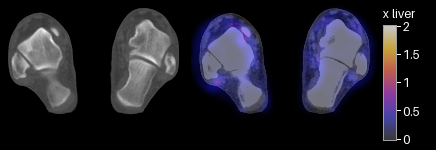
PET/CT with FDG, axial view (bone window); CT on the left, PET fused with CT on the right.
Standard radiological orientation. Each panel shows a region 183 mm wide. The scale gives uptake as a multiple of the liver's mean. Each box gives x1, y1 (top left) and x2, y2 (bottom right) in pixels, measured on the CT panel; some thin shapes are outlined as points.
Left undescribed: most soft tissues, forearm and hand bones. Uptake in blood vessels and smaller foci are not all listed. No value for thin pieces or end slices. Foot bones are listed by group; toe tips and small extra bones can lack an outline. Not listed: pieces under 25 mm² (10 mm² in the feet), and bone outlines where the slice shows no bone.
Ankle or foot level.
Left fibula at x1=161 y1=52 x2=175 y2=73. Right fibula x1=11 y1=52 x2=30 y2=78: about 0.1 x liver. Right tibia: x1=49 y1=27 x2=59 y2=36. The left tarsal bones are at x1=116 y1=20 x2=169 y2=107, about 0.1 x liver. The right tarsal bones are at x1=17 y1=27 x2=70 y2=106, about 0.1 x liver.